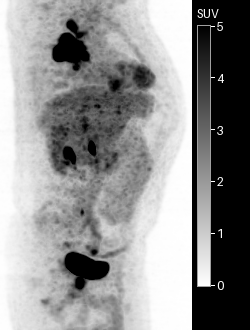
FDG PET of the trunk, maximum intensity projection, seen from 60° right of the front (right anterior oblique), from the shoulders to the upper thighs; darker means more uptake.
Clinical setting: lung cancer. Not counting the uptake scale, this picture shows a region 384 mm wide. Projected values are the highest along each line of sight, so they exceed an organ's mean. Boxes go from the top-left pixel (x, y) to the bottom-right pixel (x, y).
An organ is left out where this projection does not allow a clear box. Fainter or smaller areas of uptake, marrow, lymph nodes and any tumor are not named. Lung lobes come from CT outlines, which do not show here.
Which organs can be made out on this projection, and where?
From top to bottom:
- Heart: (79, 52) to (156, 94); peak above SUV 5, the top of the scale
- Liver: (37, 83) to (157, 183); projected value about SUV 3.1
- Left kidney: (69, 109) to (107, 177); peak above SUV 5, the top of the scale
- Right kidney: (47, 119) to (82, 186); peak above SUV 5, the top of the scale
- Urinary bladder: (61, 251) to (112, 281); peak above SUV 5, the top of the scale
Increased uptake in the chest, right of the midline covers (51, 17) to (90, 66) (peak above SUV 5, the top of the scale).
Further increased uptake at (74, 276) to (86, 291) and (90, 248) to (98, 255) (highest among them: peak above SUV 5, the top of the scale) lies outside the named organs, though on this projection it may overlap them.